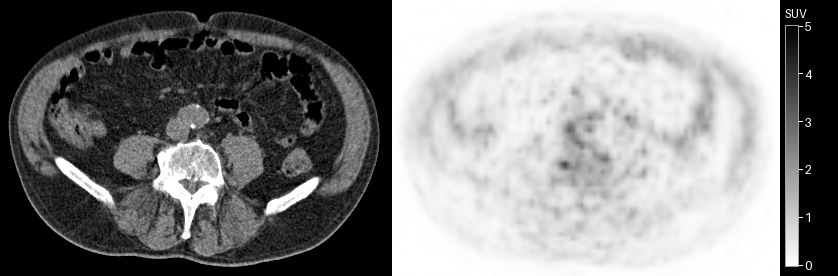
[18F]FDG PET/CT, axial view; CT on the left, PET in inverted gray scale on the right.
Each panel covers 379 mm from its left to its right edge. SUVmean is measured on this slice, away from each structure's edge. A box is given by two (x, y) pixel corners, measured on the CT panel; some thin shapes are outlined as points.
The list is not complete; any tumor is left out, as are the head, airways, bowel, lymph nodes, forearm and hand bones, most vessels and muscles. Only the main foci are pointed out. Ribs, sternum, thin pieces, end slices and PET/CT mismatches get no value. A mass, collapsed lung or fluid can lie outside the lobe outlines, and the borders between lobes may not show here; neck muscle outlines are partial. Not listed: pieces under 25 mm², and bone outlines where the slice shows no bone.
Lower abdomen, at the iliac crests.
Aorta: (191, 108)-(205, 121). Left common iliac artery: (193, 111)-(209, 127). Inferior vena cava (166, 120)-(187, 138): SUVmean 2.3. The left deep back muscles are at (196, 203)-(258, 253), SUVmean 0.7. Right deep back muscles (116, 194)-(179, 245): SUVmean 0.7. The left psoas is at (223, 137)-(261, 184), SUVmean 0.9. Right psoas (116, 135)-(155, 174): SUVmean 0.7. The left ilium is at outline (313, 177) (319, 177) (319, 183) (308, 195) (280, 212) (264, 215) (269, 202) (286, 196), SUVmean 0.6. Right ilium outline (57, 156) (104, 188) (113, 199) (113, 206) (106, 206) (58, 169) (54, 160): SUVmean 0.7. Vertebrae (parts of two levels), (154, 142)-(223, 238) and (212, 190)-(217, 199), SUVmean 1.6.